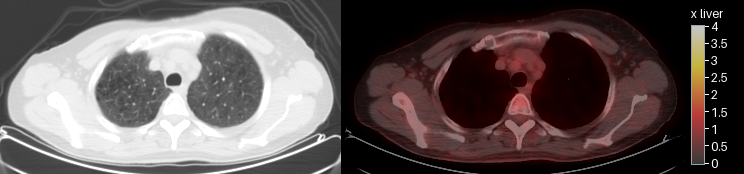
18F-FDG PET/CT, axial slice (lung window); CT on the left, PET fused with CT on the right.
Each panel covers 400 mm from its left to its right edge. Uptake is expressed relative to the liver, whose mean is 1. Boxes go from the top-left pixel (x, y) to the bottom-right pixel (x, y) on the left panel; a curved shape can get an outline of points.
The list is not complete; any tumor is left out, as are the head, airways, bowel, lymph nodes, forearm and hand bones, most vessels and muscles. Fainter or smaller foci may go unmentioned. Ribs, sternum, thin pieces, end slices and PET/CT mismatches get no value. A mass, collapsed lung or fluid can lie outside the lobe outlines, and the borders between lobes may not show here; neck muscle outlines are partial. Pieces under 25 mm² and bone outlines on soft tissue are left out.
Thoracic level.
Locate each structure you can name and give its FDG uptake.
Left upper lobe (187, 34) to (263, 128): mean uptake 0.2 times the liver's. The right upper lobe is at (95, 49) to (170, 127), mean uptake 0.2 times the liver's. Left deep back muscles (179, 131) to (202, 147): mean uptake 0.5 times the liver's. Right deep back muscles (146, 130) to (170, 147): mean uptake 0.4 times the liver's. The left scapula is at outline (291, 95) (300, 95) (301, 97) (288, 106) (284, 117) (270, 129) (266, 136) (266, 143) (245, 142) (240, 144) (244, 138) (249, 139) (261, 135) (276, 122) (285, 112) (287, 100). Right scapula outline (53, 92) (59, 92) (63, 96) (73, 117) (84, 127) (109, 131) (117, 139) (80, 132) (80, 146) (73, 145) (60, 112) (48, 103) (47, 98): mean uptake 0.6 times the liver's. Sternum at (148, 29) to (195, 47). Vertebrae (parts of two levels) (163, 94) to (186, 114) and outline (162, 121) (172, 127) (189, 123) (178, 134) (174, 148) (172, 148) (170, 134) (160, 124) and (193, 129) to (200, 135): mean uptake 1.0 times the liver's. Right ribs at (89, 60) to (105, 89) and (99, 117) to (117, 131). Left ribs at (227, 29) to (245, 44) and (257, 83) to (269, 117) and (197, 123) to (216, 135).